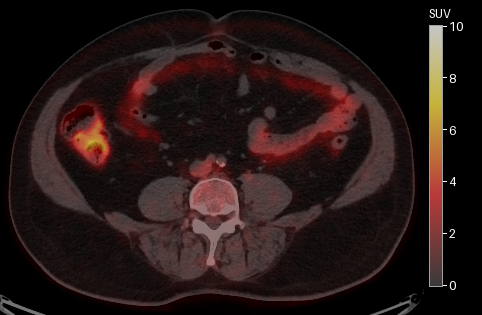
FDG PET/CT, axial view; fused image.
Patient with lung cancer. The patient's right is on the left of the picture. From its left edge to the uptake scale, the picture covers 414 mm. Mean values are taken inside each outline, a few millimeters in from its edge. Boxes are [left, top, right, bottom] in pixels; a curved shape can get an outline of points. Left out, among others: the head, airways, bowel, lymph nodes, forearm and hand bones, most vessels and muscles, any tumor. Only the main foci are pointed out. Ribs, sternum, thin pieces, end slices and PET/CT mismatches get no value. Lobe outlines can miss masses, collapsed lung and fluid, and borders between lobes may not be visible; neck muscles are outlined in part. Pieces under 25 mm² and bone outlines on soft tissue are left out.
The slice passes through the abdomen.
Anatomy and uptake:
- Left common iliac artery: [216, 156, 225, 166]
- Right common iliac artery: [206, 154, 215, 164]
- IVC: [190, 160, 210, 176]; mean SUV 1.9
- Left paraspinal muscles: [220, 229, 284, 278]; mean SUV 0.6
- Right paraspinal muscles: [142, 231, 206, 276]; mean SUV 0.6
- Left psoas muscle: [242, 174, 287, 216]; mean SUV 0.7
- Right psoas muscle: [141, 177, 186, 218]; mean SUV 0.5
- Vertebra: [189, 178, 238, 214] and outline 235,217 243,225 235,224 231,232 224,231 219,235 212,254 213,263 207,263 210,239 206,234 193,230 193,221 197,220 216,230; mean SUV 1.6
Further areas of uptake in the abdomen or pelvis: [75, 121, 107, 153]; SUV up to 6.7 here.